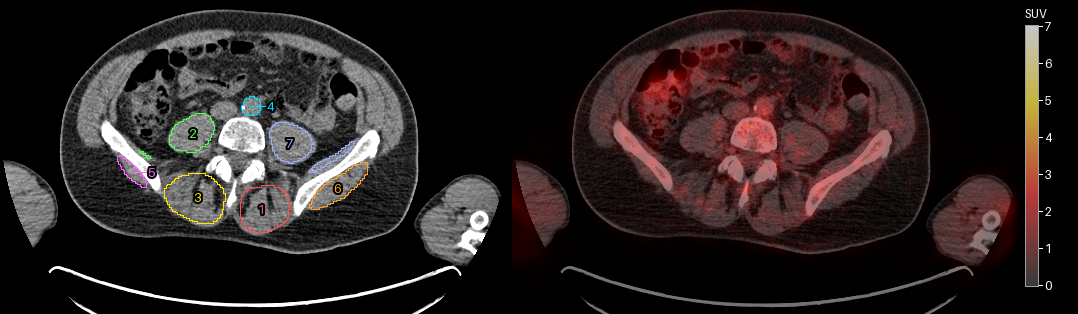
FDG PET/CT, axial slice; CT on the left, PET fused with CT on the right.
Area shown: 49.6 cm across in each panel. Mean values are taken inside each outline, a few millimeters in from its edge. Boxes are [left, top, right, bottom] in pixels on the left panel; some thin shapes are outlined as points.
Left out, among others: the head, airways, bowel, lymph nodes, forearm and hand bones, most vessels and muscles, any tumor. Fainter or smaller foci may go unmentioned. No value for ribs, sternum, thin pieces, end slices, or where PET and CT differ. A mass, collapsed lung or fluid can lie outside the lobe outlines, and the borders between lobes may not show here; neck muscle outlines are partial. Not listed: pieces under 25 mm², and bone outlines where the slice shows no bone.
Pelvic level.
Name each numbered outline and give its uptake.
1: left deep back muscles, SUVmean 0.6
2: right iliopsoas, SUVmean 0.7
3: right deep back muscles, SUVmean 0.6
4: aorta, SUVmean 1.9
5: right gluteus medius, SUVmean 0.6
6: left gluteus medius, SUVmean 0.5
7: left iliopsoas, SUVmean 0.9
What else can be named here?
Inferior vena cava: [211, 101, 236, 118]; SUVmean 1.0
Left ilium: outline 369,130 376,130 379,136 373,157 366,157 324,181 300,214 294,215 298,188 339,164; SUVmean 1.5
Right ilium: outline 103,121 110,122 126,144 156,171 159,192 128,158 104,140 101,135; SUVmean 1.5
Vertebrae (parts of two levels): [218, 118, 263, 152] and [206, 156, 222, 170] and [215, 161, 230, 180] and [252, 161, 263, 178] and [243, 165, 259, 181] and [228, 190, 236, 204]; SUVmean 1.9